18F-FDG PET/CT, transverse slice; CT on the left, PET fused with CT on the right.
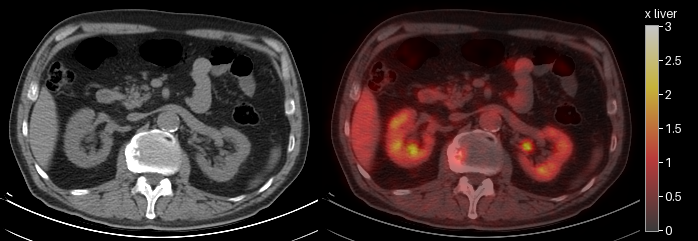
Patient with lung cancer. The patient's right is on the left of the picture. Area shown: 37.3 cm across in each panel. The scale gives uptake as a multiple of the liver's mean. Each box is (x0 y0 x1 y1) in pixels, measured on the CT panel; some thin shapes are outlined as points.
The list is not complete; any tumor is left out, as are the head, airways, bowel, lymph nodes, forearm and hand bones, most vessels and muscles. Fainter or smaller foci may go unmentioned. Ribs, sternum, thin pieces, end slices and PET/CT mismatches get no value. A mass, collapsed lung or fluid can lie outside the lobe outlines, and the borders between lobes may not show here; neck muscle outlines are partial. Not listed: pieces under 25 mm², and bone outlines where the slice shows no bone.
Abdomen.
Outlined structures:
Left kidney: (196 127 249 181); mean uptake 1.2 times the liver's
Right kidney: (65 109 112 167); mean uptake 1.2 times the liver's
Liver: (29 87 57 167); mean uptake on this slice 0.9 times the whole liver's mean
Pancreas: (123 83 149 108); mean uptake 0.5 times the liver's
Spleen: (269 149 279 164)
Aorta: (157 111 179 130); mean uptake 0.7 times the liver's
Inferior vena cava: (127 113 143 121)
Left deep back muscles: (157 192 220 219); mean uptake 0.3 times the liver's
Right deep back muscles: (77 190 144 217); mean uptake 0.4 times the liver's
Left psoas: (181 159 188 180)
Right psoas: (117 155 127 177)
Vertebrae (parts of two levels): (133 164 162 172) and (132 177 144 193) and (161 179 171 195) and (141 183 166 218)
Right ribs: (28 88 36 98) and (23 121 26 135) and (36 165 45 177) and (71 190 87 194)
Left ribs: (289 136 294 150) and (260 178 272 191) and (230 196 244 200)
Increased uptake in or close to the left kidney lies at (202 144 206 148); peak uptake 2.3 times the liver's mean. On PET there is increased uptake at (88 147 92 152), in or next to the right kidney (peak uptake 2.2 times the liver's mean).